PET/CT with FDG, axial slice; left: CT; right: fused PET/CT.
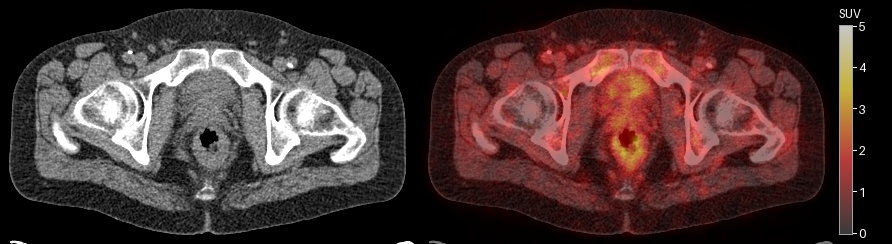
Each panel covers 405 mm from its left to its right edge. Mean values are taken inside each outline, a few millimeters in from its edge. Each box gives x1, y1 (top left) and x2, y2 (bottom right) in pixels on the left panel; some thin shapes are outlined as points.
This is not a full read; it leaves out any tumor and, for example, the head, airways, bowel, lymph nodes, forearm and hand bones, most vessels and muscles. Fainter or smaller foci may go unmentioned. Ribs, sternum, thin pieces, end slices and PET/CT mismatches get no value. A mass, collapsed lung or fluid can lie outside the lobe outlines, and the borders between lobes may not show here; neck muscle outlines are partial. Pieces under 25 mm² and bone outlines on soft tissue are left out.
The slice passes through the pelvis.
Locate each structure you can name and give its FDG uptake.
[{"structure": "bladder", "location": "x1=181 y1=69 x2=237 y2=105", "uptake": "SUV up to 3.3 here"}, {"structure": "left femoral artery", "location": "x1=288 y1=57 x2=297 y2=67"}, {"structure": "right femoral artery", "location": "x1=123 y1=51 x2=133 y2=62"}, {"structure": "left femoral vein", "location": "x1=272 y1=57 x2=285 y2=70"}, {"structure": "right femoral vein", "location": "x1=134 y1=52 x2=147 y2=65"}, {"structure": "left gluteus maximus", "location": "x1=228 y1=157 x2=376 y2=207", "uptake": "mean SUV 0.7"}, {"structure": "right gluteus maximus", "location": "outline 44,146 68,159 107,163 165,186 179,197 180,207 166,210 99,182 46,175 38,165 38,154", "uptake": "mean SUV 0.7"}, {"structure": "right gluteus medius", "location": "x1=38 y1=102 x2=56 y2=141", "uptake": "mean SUV 1.0"}, {"structure": "left iliopsoas muscle", "location": "x1=305 y1=60 x2=337 y2=99", "uptake": "mean SUV 1.0"}, {"structure": "right iliopsoas muscle", "location": "x1=88 y1=54 x2=117 y2=78", "uptake": "mean SUV 0.8"}, {"structure": "left acetabulum, ischium and pubis", "location": "outline 217,49 239,51 252,68 276,83 273,94 279,96 273,106 274,116 279,120 280,115 297,132 299,139 279,164 266,162 268,97 265,88 259,82 245,87 224,71 212,67 212,54", "uptake": "mean SUV 1.6"}, {"structure": "right acetabulum, ischium and pubis", "location": "outline 181,49 204,49 208,55 207,65 189,73 179,84 161,82 153,89 145,142 148,162 140,164 125,148 112,141 112,137 118,129 143,116 145,103 135,88 138,80 170,65", "uptake": "mean SUV 1.7"}, {"structure": "coccyx or lowest sacrum", "location": "x1=198 y1=185 x2=213 y2=199"}, {"structure": "left femur", "location": "x1=279 y1=87 x2=365 y2=161", "uptake": "mean SUV 0.9"}, {"structure": "right femur", "location": "x1=73 y1=80 x2=137 y2=133 and x1=55 y1=126 x2=74 y2=149", "uptake": "mean SUV 0.7"}]